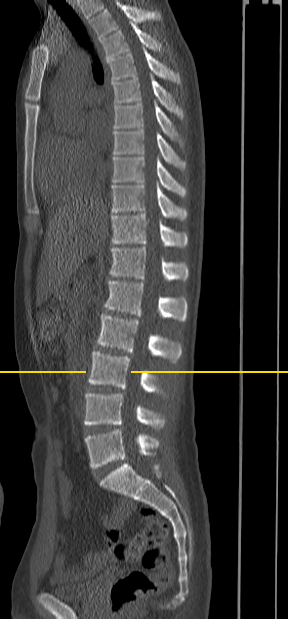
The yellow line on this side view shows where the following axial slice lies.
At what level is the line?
The line crosses the L3 vertebral body.
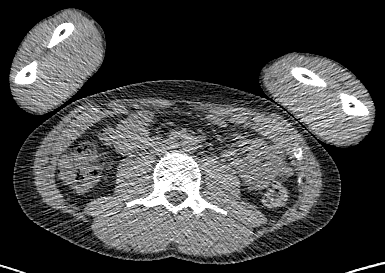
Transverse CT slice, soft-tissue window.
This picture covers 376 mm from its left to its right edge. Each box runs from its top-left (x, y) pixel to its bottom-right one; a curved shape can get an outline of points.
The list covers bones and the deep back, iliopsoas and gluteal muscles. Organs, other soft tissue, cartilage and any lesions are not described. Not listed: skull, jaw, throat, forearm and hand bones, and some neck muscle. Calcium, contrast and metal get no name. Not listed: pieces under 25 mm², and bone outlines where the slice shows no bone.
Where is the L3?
Outline (173, 154) (190, 157) (195, 162) (200, 174) (199, 196) (225, 213) (210, 207) (198, 213) (189, 206) (179, 207) (189, 197) (180, 189) (163, 193) (163, 198) (177, 208) (176, 211) (162, 204) (147, 206) (137, 202) (127, 205) (148, 197) (154, 191) (153, 174) (157, 164) (163, 157).
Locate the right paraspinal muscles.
At (96, 208) to (169, 250).
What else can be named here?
Left psoas muscle: (202, 157) to (238, 202)
Left paraspinal muscles: (179, 213) to (249, 252)
Right psoas muscle: (116, 156) to (152, 196)